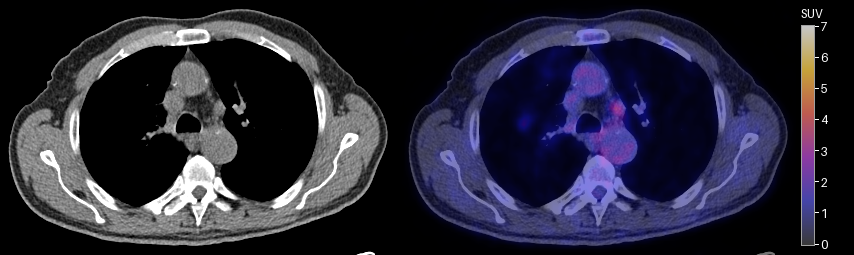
PET/CT with FDG, axial view; CT on the left, PET fused with CT on the right.
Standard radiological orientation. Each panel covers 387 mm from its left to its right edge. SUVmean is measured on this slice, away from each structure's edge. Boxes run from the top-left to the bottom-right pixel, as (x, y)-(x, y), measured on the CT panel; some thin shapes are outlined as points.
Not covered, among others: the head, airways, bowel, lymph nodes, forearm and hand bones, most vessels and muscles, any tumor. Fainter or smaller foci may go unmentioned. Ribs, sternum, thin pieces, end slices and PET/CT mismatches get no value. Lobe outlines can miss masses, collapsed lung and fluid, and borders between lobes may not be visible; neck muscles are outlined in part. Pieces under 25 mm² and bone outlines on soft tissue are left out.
The slice passes through the chest.
Left lower lobe (221, 159)-(298, 200): SUVmean 0.4. Right lower lobe: outline (184, 158) (171, 183) (151, 200) (133, 205) (119, 198) (157, 181). Left upper lobe (192, 39)-(317, 172): SUVmean 0.4. Right upper lobe, (79, 47)-(186, 197), SUVmean 0.5. The aorta is at (201, 127)-(237, 163) and (172, 61)-(208, 95), SUVmean 1.8. Left deep back muscles (204, 207)-(240, 228): SUVmean 0.8. Right deep back muscles, (159, 209)-(194, 229), SUVmean 0.9. Left scapula: outline (348, 133) (356, 134) (356, 141) (339, 154) (333, 175) (311, 192) (303, 205) (298, 207) (304, 194) (320, 185) (331, 174) (341, 142). The right scapula is at outline (46, 150) (53, 154) (64, 186) (74, 196) (90, 204) (102, 221) (97, 221) (90, 207) (71, 196) (63, 188) (57, 170) (40, 156) (41, 152). Sternum at (173, 29)-(209, 44). The vertebrae (parts of two levels) are at (184, 156)-(214, 177) and outline (186, 182) (190, 184) (200, 182) (196, 183) (189, 192) (195, 199) (194, 203) (187, 200) (177, 211) (166, 214) (164, 211) (166, 207) (186, 192) and (202, 184)-(215, 201) and (192, 202)-(208, 223) and (216, 202)-(228, 209). The right ribs are at (99, 50)-(126, 77) and (70, 113)-(78, 152) and outline (178, 178) (182, 184) (181, 191) (158, 213) (144, 209) (145, 205) (167, 192) and (89, 181)-(118, 209). Left ribs at (258, 36)-(291, 60) and (315, 85)-(325, 131) and (215, 178)-(236, 199) and (272, 182)-(300, 208).